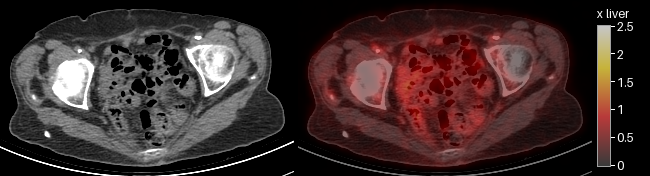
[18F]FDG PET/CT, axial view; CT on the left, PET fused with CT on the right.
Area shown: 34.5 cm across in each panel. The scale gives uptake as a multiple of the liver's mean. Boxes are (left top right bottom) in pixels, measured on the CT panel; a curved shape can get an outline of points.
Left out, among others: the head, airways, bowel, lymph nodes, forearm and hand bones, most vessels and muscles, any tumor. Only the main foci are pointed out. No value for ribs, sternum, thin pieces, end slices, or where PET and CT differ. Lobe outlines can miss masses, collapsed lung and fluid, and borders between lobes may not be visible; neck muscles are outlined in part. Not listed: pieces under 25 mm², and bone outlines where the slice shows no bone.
The slice passes through the pelvis.
Anatomy and uptake:
Left external iliac or femoral artery: (195 32 202 39)
Right external iliac or femoral artery: (75 46 81 52)
Left external iliac or femoral vein: (190 38 196 46)
Right external iliac or femoral vein: (82 51 89 58)
Left gluteus maximus: outline 253,83 256,84 253,93 229,123 190,147 178,146 182,136 199,117; about 0.2 x liver
Right gluteus maximus: outline 34,106 54,109 97,127 124,142 132,154 126,155 85,141 46,124 38,118; about 0.3 x liver
Left gluteus medius: (248 48 262 81)
Right gluteus medius: (16 62 39 102); about 0.4 x liver
Left gluteus minimus: (236 40 248 77)
Right gluteus minimus: outline 38,59 41,62 43,74 58,101 44,92 35,74 35,63
Left iliopsoas muscle: (199 28 224 44)
Right iliopsoas muscle: (53 44 79 59); about 0.3 x liver
Left pelvic bone around the acetabulum: (187 45 230 95); about 0.4 x liver
Right iliac bone and acetabulum: (54 59 93 108); about 0.4 x liver
Coccyx or lowest sacrum: (140 149 165 157)
Left femur: (203 44 233 79); about 0.1 x liver
Right femur: (54 67 78 88)